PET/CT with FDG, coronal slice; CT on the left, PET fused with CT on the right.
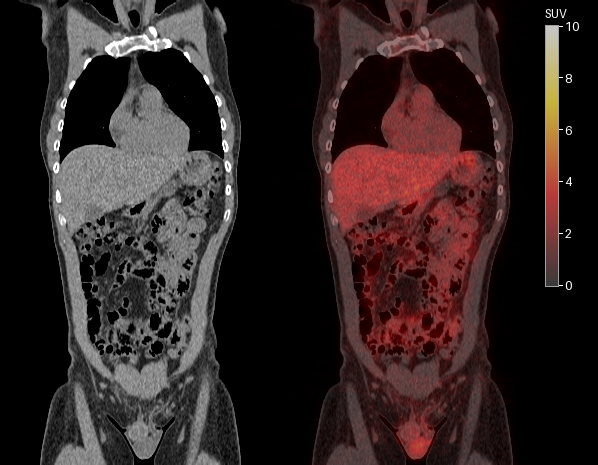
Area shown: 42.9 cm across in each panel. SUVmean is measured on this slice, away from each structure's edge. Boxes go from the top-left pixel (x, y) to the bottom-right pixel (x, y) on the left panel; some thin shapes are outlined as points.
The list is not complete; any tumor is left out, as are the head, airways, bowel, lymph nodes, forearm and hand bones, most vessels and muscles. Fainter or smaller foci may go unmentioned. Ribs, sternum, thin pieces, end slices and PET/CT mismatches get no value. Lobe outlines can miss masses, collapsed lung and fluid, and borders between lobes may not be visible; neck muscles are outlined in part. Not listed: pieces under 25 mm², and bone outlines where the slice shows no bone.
The plane lies in the front part of the trunk.
Gallbladder, (85, 204) to (103, 220), SUVmean about 1.7, below the liver. The liver is at (59, 144) to (186, 233), SUVmean about 3.0. Left lower lobe at (189, 141) to (222, 156). Right middle lobe (59, 105) to (116, 156): SUVmean about 0.4, well below the liver. The left upper lobe is at (139, 49) to (221, 145), SUVmean about 0.4, well below the liver. The right upper lobe is at (65, 56) to (128, 111), SUVmean about 0.4, well below the liver. Pancreas at (139, 212) to (146, 220) and (153, 199) to (156, 203). The stomach is at (178, 152) to (210, 185) and (155, 180) to (176, 198) and (134, 199) to (152, 213), SUVmean about 2.4, below the liver. The myocardium is at (146, 109) to (190, 153), SUVmean about 1.8, below the liver. Right atrium (107, 97) to (133, 143): SUVmean about 1.9, below the liver. Left ventricle, (156, 118) to (184, 149), SUVmean about 1.9, below the liver. The right ventricle is at (122, 96) to (161, 153), SUVmean about 2.0, below the liver. Pulmonary artery, (141, 82) to (161, 100), SUVmean about 1.7, below the liver. Left clavicle at (150, 26) to (155, 38). The sternum is at (118, 34) to (154, 55). Right ribs at (105, 45) to (114, 53) and (84, 58) to (89, 68) and (70, 81) to (73, 89) and (60, 99) to (66, 108) and (57, 120) to (62, 130) and (54, 141) to (58, 149) and (53, 163) to (58, 171) and (56, 189) to (59, 201) and (59, 214) to (64, 224). Left ribs at (159, 39) to (171, 48) and (183, 52) to (191, 61) and (203, 75) to (208, 83) and (214, 96) to (220, 106) and (220, 118) to (225, 128) and (222, 141) to (227, 151) and (225, 161) to (229, 170) and (226, 186) to (229, 192) and (224, 208) to (229, 218).